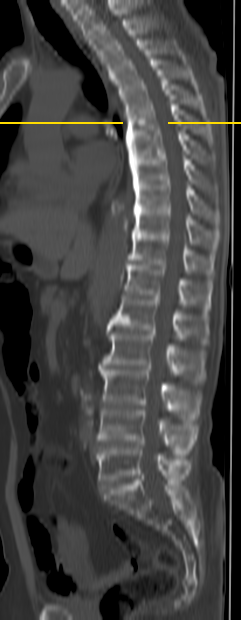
Sagittal CT along the spine; the yellow line, broken over the vertebra, marks the level of the next picture.
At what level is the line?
Level: T6.
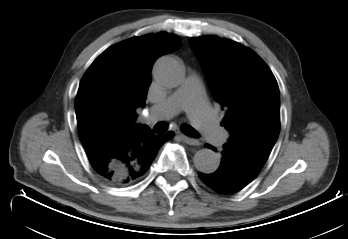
Transverse CT slice, soft-tissue window.
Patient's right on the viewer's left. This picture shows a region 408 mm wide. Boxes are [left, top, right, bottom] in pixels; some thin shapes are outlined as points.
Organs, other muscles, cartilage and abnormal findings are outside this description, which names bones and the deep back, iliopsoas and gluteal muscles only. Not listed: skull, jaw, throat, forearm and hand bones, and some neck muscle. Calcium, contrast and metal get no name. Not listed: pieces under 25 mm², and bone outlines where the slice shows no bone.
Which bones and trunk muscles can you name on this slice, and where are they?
Structures:
T6: [158, 144, 188, 175] and outline 157,180 170,187 185,183 186,187 174,196 170,206 168,197 156,184
Part of T7: [157, 177, 164, 182] and [177, 181, 184, 184]
Left rib 2: [239, 38, 244, 43]
Left rib 3: [271, 66, 284, 92]
Left rib 4: [280, 106, 286, 125]
Left rib 5: [268, 143, 279, 167]
Left rib 6: [234, 180, 258, 200]
Right rib 3: [85, 44, 108, 67]
Right rib 4: [69, 80, 78, 97]
Right rib 5: [68, 112, 76, 131]
Right rib 6: [76, 145, 89, 172]
Right rib 7: outline 151,169 156,170 156,175 137,196 112,193 113,189 128,188 141,182 149,175
Sternum: [171, 19, 204, 35]
Left scapula: outline 298,160 302,160 305,163 305,168 302,171 289,172 281,177 268,191 257,196 250,196 253,193 265,191
Right scapula: outline 49,150 57,155 60,163 69,174 97,191 74,181 58,164 45,161 43,157
Left paraspinal muscles: [176, 192, 202, 213]
Right paraspinal muscles: [140, 189, 166, 210]